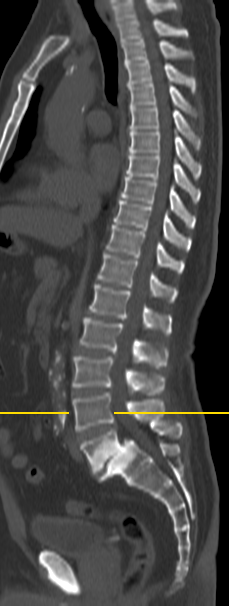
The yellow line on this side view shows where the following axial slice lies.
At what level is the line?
Level: L4.
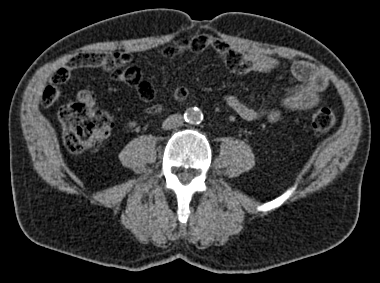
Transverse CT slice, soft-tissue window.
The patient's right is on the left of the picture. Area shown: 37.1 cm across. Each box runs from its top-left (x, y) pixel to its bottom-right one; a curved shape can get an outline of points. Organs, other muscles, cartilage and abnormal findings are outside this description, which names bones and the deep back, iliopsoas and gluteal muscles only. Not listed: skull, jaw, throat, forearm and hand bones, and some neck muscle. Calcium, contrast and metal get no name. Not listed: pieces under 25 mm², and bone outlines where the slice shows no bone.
Anatomy:
L4: (163, 130) to (211, 221)
Left iliac bone: outline (295, 184) (296, 187) (291, 195) (279, 206) (266, 212) (257, 210) (257, 207) (273, 201)
Left paraspinal muscles: (191, 193) to (242, 244)
Right paraspinal muscles: (124, 187) to (174, 243)
Left psoas muscle: (220, 139) to (253, 175)
Right psoas muscle: (123, 136) to (159, 170)